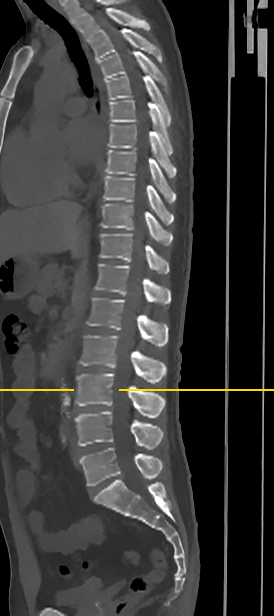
The yellow line on this side view shows where the following axial slice lies.
The slice is at L3.
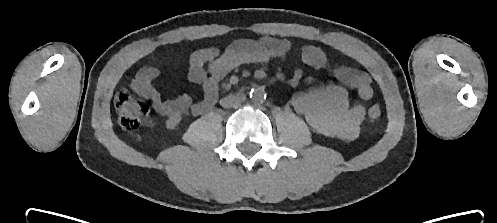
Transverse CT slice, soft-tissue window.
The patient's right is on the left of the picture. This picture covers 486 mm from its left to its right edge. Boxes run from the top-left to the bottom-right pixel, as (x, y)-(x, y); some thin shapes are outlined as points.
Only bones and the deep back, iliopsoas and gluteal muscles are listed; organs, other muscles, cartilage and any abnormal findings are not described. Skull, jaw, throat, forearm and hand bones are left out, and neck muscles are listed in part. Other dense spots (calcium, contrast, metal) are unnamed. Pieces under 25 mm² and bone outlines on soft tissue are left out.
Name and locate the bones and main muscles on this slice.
[{"structure": "L3", "location": "(219, 107)-(295, 176)"}, {"structure": "left paraspinal muscles", "location": "(254, 156)-(330, 200)"}, {"structure": "right paraspinal muscles", "location": "(171, 159)-(245, 200)"}, {"structure": "left psoas muscle", "location": "(274, 108)-(308, 144)"}, {"structure": "right psoas muscle", "location": "(186, 110)-(223, 146)"}]